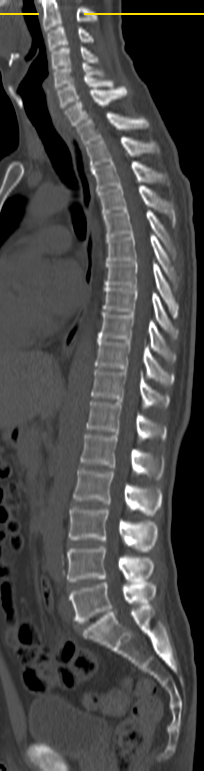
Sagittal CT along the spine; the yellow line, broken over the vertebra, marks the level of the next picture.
Level: C2.
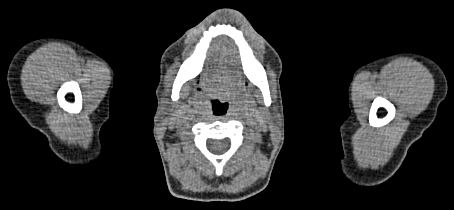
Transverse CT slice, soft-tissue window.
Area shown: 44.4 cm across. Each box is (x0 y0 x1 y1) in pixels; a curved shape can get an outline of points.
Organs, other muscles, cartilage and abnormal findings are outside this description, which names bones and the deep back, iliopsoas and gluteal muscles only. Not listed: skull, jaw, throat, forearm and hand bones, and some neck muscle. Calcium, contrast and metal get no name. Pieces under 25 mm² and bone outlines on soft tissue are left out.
C2 vertebra: (193 121 242 174). Left humerus: (369 97 394 127). Right humerus at (58 81 81 113).